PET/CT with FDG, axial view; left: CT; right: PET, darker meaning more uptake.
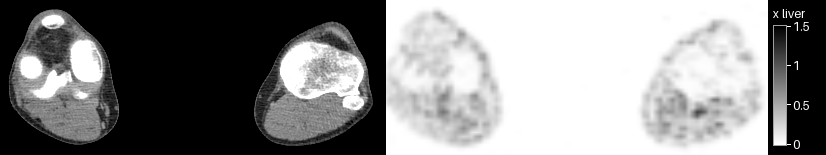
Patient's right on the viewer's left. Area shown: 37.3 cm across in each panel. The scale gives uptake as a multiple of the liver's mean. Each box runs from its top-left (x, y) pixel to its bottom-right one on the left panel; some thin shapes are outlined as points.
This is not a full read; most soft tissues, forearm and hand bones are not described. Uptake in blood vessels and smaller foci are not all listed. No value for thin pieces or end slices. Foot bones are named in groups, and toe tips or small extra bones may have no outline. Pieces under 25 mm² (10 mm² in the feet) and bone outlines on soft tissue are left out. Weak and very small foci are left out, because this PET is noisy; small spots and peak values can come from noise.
Level of the knees.
Outlined structures:
Right femur: (70, 39) to (102, 83) and (20, 54) to (44, 80); mean uptake 0.1 times the liver's
Left fibula: (343, 93) to (363, 109)
Right patella: (41, 15) to (64, 27)
Left tibia: (280, 42) to (362, 98); mean uptake 0.1 times the liver's
Right tibia: (25, 71) to (89, 98); mean uptake 0.2 times the liver's